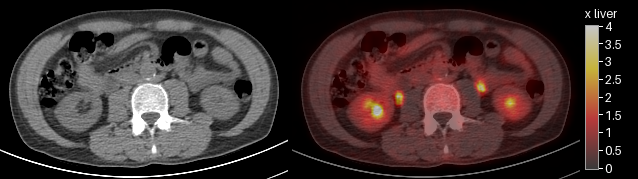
18F-FDG PET/CT, axial view; CT on the left, PET fused with CT on the right.
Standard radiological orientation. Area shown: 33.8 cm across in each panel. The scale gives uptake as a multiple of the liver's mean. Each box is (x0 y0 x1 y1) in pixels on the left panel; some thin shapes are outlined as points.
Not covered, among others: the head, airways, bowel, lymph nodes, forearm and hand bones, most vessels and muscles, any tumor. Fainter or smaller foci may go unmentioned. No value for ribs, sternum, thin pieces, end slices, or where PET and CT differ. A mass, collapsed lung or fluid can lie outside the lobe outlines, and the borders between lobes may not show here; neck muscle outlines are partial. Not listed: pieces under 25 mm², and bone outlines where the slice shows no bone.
The slice passes through the abdomen.
[{"structure": "left kidney", "location": "(201 86 238 118)", "uptake": "mean uptake 1.5 times the liver's"}, {"structure": "right kidney", "location": "(55 92 101 131)", "uptake": "mean uptake 1.3 times the liver's"}, {"structure": "aorta", "location": "(139 67 155 78)"}, {"structure": "inferior vena cava", "location": "(123 72 138 83)"}, {"structure": "left deep back muscles", "location": "(157 124 207 155)", "uptake": "mean uptake 0.4 times the liver's"}, {"structure": "right deep back muscles", "location": "(93 129 149 159)", "uptake": "mean uptake 0.4 times the liver's"}, {"structure": "left psoas", "location": "(166 80 188 114)", "uptake": "mean uptake 0.3 times the liver's"}, {"structure": "right psoas", "location": "(109 89 127 121)", "uptake": "mean uptake 0.3 times the liver's"}, {"structure": "vertebrae (parts of two levels)", "location": "(131 84 184 134) and (139 125 143 131)", "uptake": "mean uptake 1.0 times the liver's"}]
Increased uptake in or close to the left kidney lies at (213 98 222 107); peak uptake 3.5 times the liver's mean. On PET there is increased uptake at (73 100 91 118) and (103 92 110 103), in or next to the right kidney (brightest of these: peak above 4 times the liver's mean, the top of the scale).
Further areas of uptake in the abdomen or pelvis: (185 81 193 92); peak uptake 3.8 times the liver's mean.